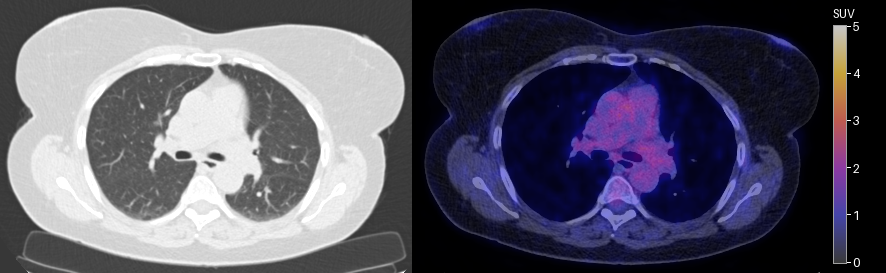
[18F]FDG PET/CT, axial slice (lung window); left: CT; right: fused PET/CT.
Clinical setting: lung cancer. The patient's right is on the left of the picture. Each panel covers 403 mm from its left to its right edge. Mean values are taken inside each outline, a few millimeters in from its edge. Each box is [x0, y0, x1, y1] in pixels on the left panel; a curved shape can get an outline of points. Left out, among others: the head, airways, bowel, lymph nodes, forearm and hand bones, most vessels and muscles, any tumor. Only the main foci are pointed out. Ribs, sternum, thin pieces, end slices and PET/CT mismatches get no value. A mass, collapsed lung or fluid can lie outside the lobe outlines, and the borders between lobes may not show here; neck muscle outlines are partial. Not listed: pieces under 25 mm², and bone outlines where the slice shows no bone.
The slice passes through the chest.
Left lower lobe [226, 173, 310, 221]: SUVmean 0.5. Right lower lobe [101, 161, 196, 220]: SUVmean 0.4. Left upper lobe, [218, 64, 320, 181], SUVmean 0.4. Right upper lobe [86, 64, 213, 186]: SUVmean 0.4. The aorta is at [181, 90, 210, 121] and [212, 162, 242, 192], SUVmean 1.6. Pulmonary artery, outline 226,85 239,90 236,138 253,156 254,166 248,169 237,166 217,140 197,147 174,144 211,114 212,95 217,88, SUVmean 1.6. The left deep back muscles are at [203, 219, 242, 240], SUVmean 0.6. The right deep back muscles are at [161, 219, 194, 238], SUVmean 0.7. The left scapula is at [303, 183, 345, 221]. Right scapula: [57, 177, 101, 216]. The sternum is at [189, 53, 220, 65]. The vertebra is at [186, 176, 219, 203] and [186, 210, 219, 229], SUVmean 1.3. Right ribs at [86, 85, 105, 107] and [78, 127, 85, 147] and [84, 168, 102, 203] and [151, 198, 185, 224]. Left ribs: [255, 65, 274, 77] and [308, 105, 322, 129] and [321, 144, 328, 166] and [297, 181, 317, 214] and [219, 199, 235, 218].